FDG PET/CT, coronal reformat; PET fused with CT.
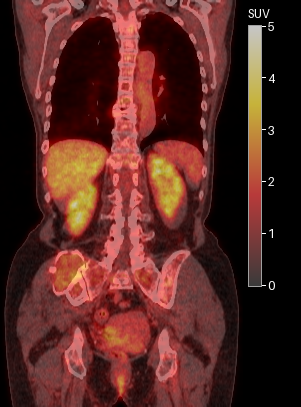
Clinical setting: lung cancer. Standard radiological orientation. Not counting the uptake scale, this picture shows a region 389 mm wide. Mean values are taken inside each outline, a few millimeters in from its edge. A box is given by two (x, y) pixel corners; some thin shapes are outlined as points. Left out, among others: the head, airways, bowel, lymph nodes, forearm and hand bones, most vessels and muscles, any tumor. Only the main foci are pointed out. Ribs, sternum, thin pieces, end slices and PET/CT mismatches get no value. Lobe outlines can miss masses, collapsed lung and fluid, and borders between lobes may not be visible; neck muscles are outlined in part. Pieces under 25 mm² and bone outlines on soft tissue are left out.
The plane lies in the back part of the trunk.
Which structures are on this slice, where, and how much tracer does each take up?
Left kidney, (147, 154)-(186, 228), SUVmean 2.7. Right kidney (62, 208)-(92, 233): SUVmean 3.2. Liver (47, 141)-(106, 213): SUVmean 2.7 away from the focus. The left lower lobe is at (140, 66)-(202, 153), SUVmean 0.5. Right lower lobe (48, 64)-(117, 149): SUVmean 0.6. Left upper lobe (139, 13)-(197, 67): SUVmean 0.5. The right upper lobe is at (56, 17)-(117, 78), SUVmean 0.5. Spleen (153, 141)-(201, 188): SUVmean 1.8. Aorta, (139, 51)-(155, 138), SUVmean 1.8. Left gluteus maximus (200, 306)-(222, 353) and (191, 366)-(211, 406): SUVmean 0.7. Right gluteus maximus, (17, 298)-(44, 350) and (36, 379)-(47, 406), SUVmean 0.7. The left gluteus medius is at (177, 257)-(207, 325), SUVmean 0.7. Right gluteus medius, (31, 257)-(61, 322), SUVmean 0.8. Left ilium (155, 249)-(189, 308): SUVmean 1.7. Left hip bone (155, 328)-(176, 382): SUVmean 1.2. Right ilium (50, 249)-(88, 305): SUVmean 1.9. The right hip bone is at (64, 326)-(85, 378), SUVmean 1.2. The sacrum is at (111, 261)-(160, 301) and (82, 261)-(110, 299), SUVmean 1.7. The left clavicle is at (166, 0)-(175, 5). Right clavicle, (68, 0)-(82, 8), SUVmean 0.6. Left humerus at (204, 0)-(218, 3). The right humerus is at (32, 0)-(42, 5). The left scapula is at outline (180, 0) (203, 0) (210, 4) (207, 22) (215, 53) (213, 60) (214, 87) (211, 87) (213, 69) (205, 32) (197, 17) (187, 8) (181, 7), SUVmean 1.0. Right scapula, outline (61, 0) (67, 0) (69, 2) (69, 12) (67, 14) (63, 14) (61, 18) (50, 28) (45, 41) (44, 55) (42, 58) (42, 68) (39, 73) (38, 79) (40, 95) (39, 97) (35, 97) (35, 88) (37, 85) (37, 77) (45, 40) (46, 15) (44, 14) (42, 9) (48, 4) (54, 4) (55, 2) (60, 2), SUVmean 1.0. Vertebrae (parts of 17 levels), (99, 0)-(116, 8) and (129, 0)-(146, 7) and (116, 11)-(136, 27) and (118, 24)-(138, 38) and (120, 39)-(136, 52) and (118, 53)-(136, 65) and (118, 66)-(133, 80) and (118, 79)-(131, 93) and (113, 94)-(134, 108) and (113, 109)-(135, 119) and (111, 118)-(136, 134) and (111, 135)-(138, 151) and (109, 152)-(139, 168) and (113, 173)-(117, 185) and (133, 173)-(136, 185) and (109, 189)-(120, 205) and (130, 189)-(140, 205) and (101, 206)-(122, 232) and (128, 206)-(149, 232) and (106, 223)-(122, 247) and (130, 225)-(152, 245) and (101, 240)-(117, 258) and (130, 244)-(152, 260), SUVmean 1.8. Right ribs: (102, 13)-(109, 16) and (71, 23)-(81, 31) and (113, 23)-(117, 31) and (59, 41)-(65, 48) and (53, 58)-(58, 68) and (49, 77)-(54, 85) and (45, 92)-(50, 102) and (46, 107)-(50, 117) and (43, 122)-(48, 132) and (42, 141)-(47, 153) and (107, 159)-(109, 164) and (42, 167)-(45, 177) and (45, 193)-(48, 202). Left ribs at (150, 0)-(152, 3) and (141, 9)-(147, 14) and (174, 19)-(183, 25) and (137, 23)-(139, 27) and (189, 34)-(195, 44) and (197, 53)-(201, 61) and (200, 68)-(204, 76) and (202, 84)-(206, 93) and (201, 101)-(205, 110) and (200, 118)-(204, 128) and (203, 141)-(206, 149) and (202, 167)-(206, 177) and (200, 191)-(202, 198).
Increased uptake in or close to the left kidney lies at (155, 161)-(160, 162) and (155, 169)-(160, 172); brightest of these: peak SUV 4.4 in this picture. Increased uptake in or close to the right kidney lies at (76, 212)-(81, 222); peak SUV 4.5 in this picture.
There is a focus of increased uptake over the liver (peak SUV 4.6 in this picture), at (71, 203)-(77, 207).